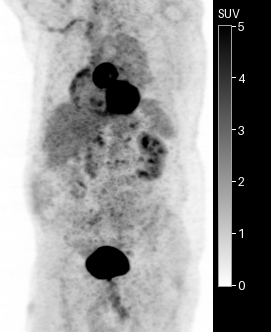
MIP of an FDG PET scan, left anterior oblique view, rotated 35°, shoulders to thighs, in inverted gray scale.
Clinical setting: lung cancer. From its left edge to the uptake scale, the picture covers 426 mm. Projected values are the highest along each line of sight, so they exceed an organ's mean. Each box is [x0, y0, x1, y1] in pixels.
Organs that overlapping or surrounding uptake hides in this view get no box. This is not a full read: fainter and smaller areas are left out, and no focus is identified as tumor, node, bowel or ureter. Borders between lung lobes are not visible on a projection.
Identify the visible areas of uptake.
From top to bottom:
- Heart: [68, 60, 143, 117]; peak above the display maximum of SUV 5
- Liver: [40, 100, 118, 172]; around SUV 2.7 as projected
- Spleen: [139, 101, 177, 141]; around SUV 2.1 as projected
- Left kidney: [131, 130, 169, 184]; peak above the display maximum of SUV 5
- Right kidney: [78, 132, 108, 181]; SUV up to 4.7 here
- Bladder: [83, 244, 131, 282]; peak above the display maximum of SUV 5
An area of increased uptake lies in the chest, right of the midline, covering [92, 59, 119, 89]; peak above the display maximum of SUV 5. A focus of increased uptake lies in the chest, left of the midline, at [118, 66, 126, 75]; SUV up to 4.3 here. Focal uptake in the chest, right of the midline, at [85, 22, 94, 35]: SUV up to 3.9 here.